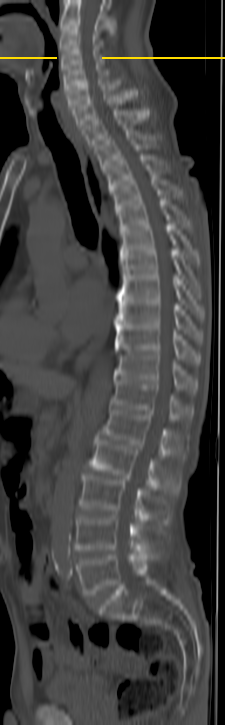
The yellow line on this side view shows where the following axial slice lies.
Level: C4.
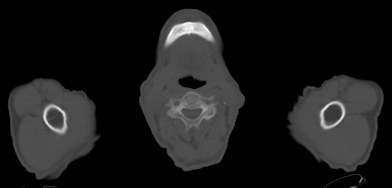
Transverse CT slice, bone window.
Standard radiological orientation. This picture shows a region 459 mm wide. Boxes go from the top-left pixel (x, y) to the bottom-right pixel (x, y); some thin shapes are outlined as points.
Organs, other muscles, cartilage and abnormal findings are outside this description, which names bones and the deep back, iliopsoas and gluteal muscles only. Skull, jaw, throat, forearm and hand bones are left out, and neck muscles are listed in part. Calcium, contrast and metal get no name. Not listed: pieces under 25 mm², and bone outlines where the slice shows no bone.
[{"structure": "C4 vertebra", "location": "(167, 91) to (215, 130)"}, {"structure": "left humerus", "location": "(319, 99) to (346, 129)"}, {"structure": "right humerus", "location": "(42, 103) to (66, 134)"}]